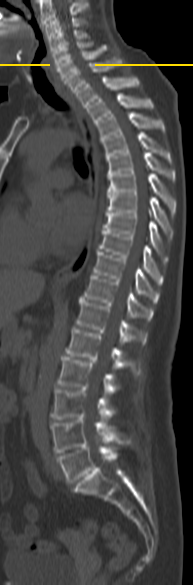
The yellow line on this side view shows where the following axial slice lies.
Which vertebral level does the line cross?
The slice is at C6.
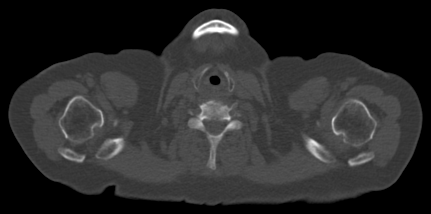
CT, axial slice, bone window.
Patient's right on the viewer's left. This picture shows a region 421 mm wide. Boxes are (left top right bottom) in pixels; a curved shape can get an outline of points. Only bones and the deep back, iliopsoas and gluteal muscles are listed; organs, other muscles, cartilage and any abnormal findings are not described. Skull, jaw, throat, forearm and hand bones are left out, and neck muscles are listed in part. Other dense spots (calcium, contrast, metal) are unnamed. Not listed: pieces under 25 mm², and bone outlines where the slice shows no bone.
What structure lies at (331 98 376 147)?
Left humerus.
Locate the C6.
At (188 103 236 130).
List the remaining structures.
Right scapula: (59 147 84 162)
Left paraspinal muscles (part): (219 141 244 170)
Left clavicle: (304 136 332 161)
Part of C5: (207 101 216 103)
Right humerus: (59 95 103 144)
Right paraspinal muscles (part): (179 137 204 165)
Part of C7: outline 234,120 243,125 239,128 230,127 223,132 215,148 215,168 211,168 208,165 211,147 208,134 221,134
Left scapula: (349 152 373 166)
Right clavicle: (96 138 125 158)